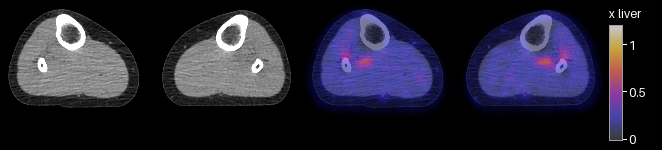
[18F]FDG PET/CT, transverse slice; left: CT; right: fused PET/CT.
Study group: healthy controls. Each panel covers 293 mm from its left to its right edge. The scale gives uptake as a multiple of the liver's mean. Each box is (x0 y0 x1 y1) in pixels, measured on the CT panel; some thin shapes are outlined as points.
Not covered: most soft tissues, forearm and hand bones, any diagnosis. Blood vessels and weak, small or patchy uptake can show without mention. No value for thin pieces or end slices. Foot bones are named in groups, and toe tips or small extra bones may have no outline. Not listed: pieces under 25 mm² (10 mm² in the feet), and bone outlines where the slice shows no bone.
The slice passes through the lower legs.
The left fibula is at (252 59 262 72). Right fibula: (38 58 46 71). Left tibia (216 14 247 51): mean uptake 0.1 times the liver's. Right tibia, (56 14 85 50), mean uptake 0.1 times the liver's.